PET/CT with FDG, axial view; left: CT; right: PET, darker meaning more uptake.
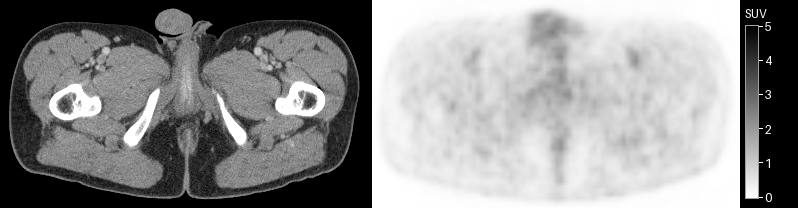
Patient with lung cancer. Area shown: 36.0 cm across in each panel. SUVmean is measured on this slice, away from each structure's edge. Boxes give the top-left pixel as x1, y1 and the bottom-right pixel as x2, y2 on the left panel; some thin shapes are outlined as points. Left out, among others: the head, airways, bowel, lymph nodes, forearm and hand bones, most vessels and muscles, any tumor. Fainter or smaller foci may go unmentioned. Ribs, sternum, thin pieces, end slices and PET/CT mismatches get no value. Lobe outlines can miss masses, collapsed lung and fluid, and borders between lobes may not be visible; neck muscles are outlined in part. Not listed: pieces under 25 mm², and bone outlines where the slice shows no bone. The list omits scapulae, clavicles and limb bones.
The slice passes through the pelvis.
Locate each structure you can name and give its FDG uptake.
Anatomy and uptake:
- Left gluteus maximus: x1=218 y1=127 x2=322 y2=185; mean SUV 0.7
- Right gluteus maximus: x1=43 y1=131 x2=159 y2=183; mean SUV 0.6
- Left pelvic bone: outline 217,94 222,98 223,106 229,116 245,132 245,140 242,143 238,143 230,134 221,113
- Right pelvic bone: outline 157,89 159,94 148,125 140,139 134,145 129,145 124,135 140,119 150,94; mean SUV 1.0